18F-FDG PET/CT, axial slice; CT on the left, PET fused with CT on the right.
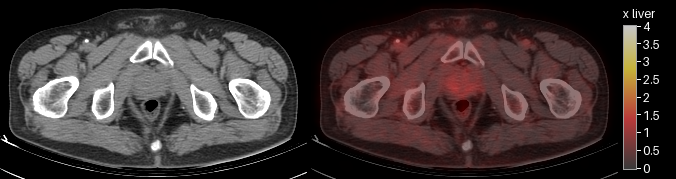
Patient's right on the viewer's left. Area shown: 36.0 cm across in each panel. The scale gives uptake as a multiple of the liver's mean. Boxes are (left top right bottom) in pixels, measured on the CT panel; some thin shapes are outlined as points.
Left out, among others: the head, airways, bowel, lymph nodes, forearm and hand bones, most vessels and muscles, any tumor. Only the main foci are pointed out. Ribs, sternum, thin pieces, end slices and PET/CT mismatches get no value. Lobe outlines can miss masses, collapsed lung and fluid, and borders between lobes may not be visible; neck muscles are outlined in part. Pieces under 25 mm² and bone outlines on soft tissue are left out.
Pelvic level.
| Structure | Location | Uptake |
|---|---|---|
| left gluteus maximus | (170 121 274 153) | mean uptake 0.3 times the liver's |
| right gluteus maximus | (35 118 137 153) | mean uptake 0.4 times the liver's |
| left iliopsoas | (225 52 247 74) | mean uptake 0.4 times the liver's |
| right iliopsoas | (56 52 78 72) | mean uptake 0.5 times the liver's |
| left ischium | (191 85 216 120) | mean uptake 0.5 times the liver's |
| left pubic body | (154 41 172 65) | mean uptake 0.5 times the liver's |
| right ischium | (92 83 113 119) | mean uptake 0.6 times the liver's |
| right pubic bone | (130 41 151 62) | mean uptake 0.6 times the liver's |
| coccyx or lowest sacrum | (151 141 160 150) | - |
| left femur | (229 78 270 118) | mean uptake 0.3 times the liver's |
| right femur | (33 76 79 118) | mean uptake 0.3 times the liver's |